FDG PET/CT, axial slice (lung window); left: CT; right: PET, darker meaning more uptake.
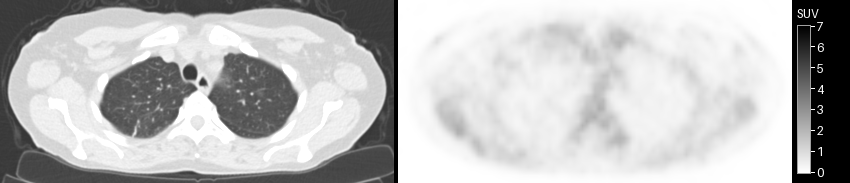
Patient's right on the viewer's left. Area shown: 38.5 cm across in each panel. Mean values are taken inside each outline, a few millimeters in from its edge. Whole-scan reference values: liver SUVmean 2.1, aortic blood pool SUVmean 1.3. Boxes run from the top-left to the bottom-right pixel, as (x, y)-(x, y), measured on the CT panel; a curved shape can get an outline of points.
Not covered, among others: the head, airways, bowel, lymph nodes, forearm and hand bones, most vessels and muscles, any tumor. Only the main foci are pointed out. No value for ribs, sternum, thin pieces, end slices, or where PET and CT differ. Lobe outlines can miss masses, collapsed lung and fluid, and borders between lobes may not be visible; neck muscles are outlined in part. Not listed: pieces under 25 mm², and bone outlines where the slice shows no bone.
Thoracic level.
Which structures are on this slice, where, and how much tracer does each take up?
| Structure | Location | Uptake |
|---|---|---|
| left lower lobe | (232, 130)-(268, 138) | - |
| left upper lobe | (209, 53)-(297, 135) | SUVmean about 0.4, well below the liver |
| right upper lobe | (99, 56)-(195, 138) | SUVmean about 0.4, well below the liver |
| left deep back muscles | (201, 136)-(229, 156) | SUVmean about 1.2 |
| right deep back muscles | (162, 136)-(192, 156) | SUVmean about 0.8 |
| left clavicle | (210, 27)-(241, 45) | SUVmean about 1.7 |
| right clavicle | (140, 27)-(177, 47) | SUVmean about 1.3 |
| left scapula | outline (338, 100) (341, 105) (329, 113) (322, 127) (307, 141) (311, 154) (308, 159) (298, 160) (297, 145) (278, 148) (265, 159) (265, 153) (272, 147) (313, 130) (322, 119) (324, 104) | - |
| right scapula | outline (50, 98) (63, 100) (74, 126) (112, 142) (121, 156) (113, 148) (89, 139) (81, 143) (85, 158) (76, 156) (73, 152) (77, 138) (67, 126) (63, 114) (50, 107) | - |
| vertebrae (parts of two levels) | (187, 93)-(211, 107) and outline (187, 105) (195, 110) (209, 108) (211, 123) (223, 131) (228, 141) (224, 143) (214, 133) (205, 133) (198, 141) (188, 133) (178, 133) (171, 140) (167, 138) (170, 131) (184, 121) | - |
| right ribs | (132, 53)-(149, 63) and (98, 74)-(107, 90) and (92, 104)-(100, 121) and (175, 110)-(183, 123) and (105, 131)-(126, 144) | - |
| left ribs | (241, 45)-(257, 56) and (282, 65)-(295, 81) and (298, 91)-(305, 110) and (211, 110)-(235, 138) and (272, 122)-(294, 141) | - |